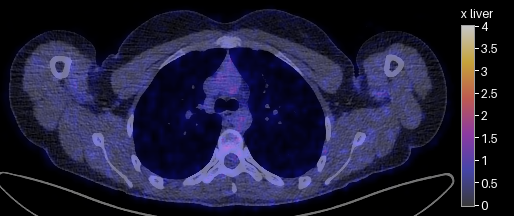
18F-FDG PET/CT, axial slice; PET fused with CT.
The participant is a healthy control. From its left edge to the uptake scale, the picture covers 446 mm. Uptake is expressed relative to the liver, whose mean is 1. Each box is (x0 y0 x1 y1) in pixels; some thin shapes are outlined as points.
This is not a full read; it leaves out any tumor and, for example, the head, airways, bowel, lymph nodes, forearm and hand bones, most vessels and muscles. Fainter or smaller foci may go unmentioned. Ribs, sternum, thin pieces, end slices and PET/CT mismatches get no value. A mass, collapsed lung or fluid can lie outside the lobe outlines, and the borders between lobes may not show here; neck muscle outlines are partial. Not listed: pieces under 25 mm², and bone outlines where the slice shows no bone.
Thoracic level.
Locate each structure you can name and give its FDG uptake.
The left lower lobe is at (245 135 321 176), mean uptake 0.3 times the liver's. Right lower lobe: outline 216,135 217,141 209,160 200,170 184,177 156,173 186,160. Left upper lobe (230 49 324 147): mean uptake 0.3 times the liver's. Right upper lobe (133 49 224 171): mean uptake 0.3 times the liver's. Aorta (219 66 243 93) and (233 106 252 130): mean uptake 0.9 times the liver's. Left deep back muscles (237 175 263 192): mean uptake 0.4 times the liver's. Right deep back muscles (203 175 229 192): mean uptake 0.4 times the liver's. Left humerus (384 54 403 76): mean uptake 0.3 times the liver's. Right humerus, (49 56 71 78), mean uptake 0.3 times the liver's. Left scapula at (326 132 365 183). Right scapula at (92 133 131 185). Sternum: (216 35 239 47). Vertebrae (parts of two levels) at outline 240,140 243,160 260,173 260,179 246,171 234,176 218,172 209,182 204,182 207,172 220,162 218,141 225,144 and (232 184 236 191). Right ribs: (160 50 183 68) and (127 115 132 135) and outline 216,149 217,160 201,180 184,185 187,178 200,171 210,161 and (132 155 139 169) and (149 177 162 188). The left ribs are at (275 52 300 72) and (326 118 329 140) and outline 245,148 257,164 279,177 284,184 278,185 270,182 246,159 and (318 156 325 169) and (298 177 309 188).